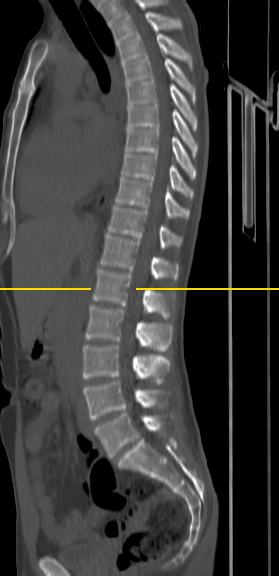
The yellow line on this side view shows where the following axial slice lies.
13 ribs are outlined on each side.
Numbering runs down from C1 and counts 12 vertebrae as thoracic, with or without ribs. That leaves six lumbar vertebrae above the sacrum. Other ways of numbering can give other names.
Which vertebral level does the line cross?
The slice is at L2.
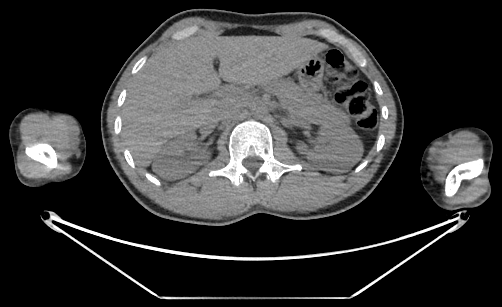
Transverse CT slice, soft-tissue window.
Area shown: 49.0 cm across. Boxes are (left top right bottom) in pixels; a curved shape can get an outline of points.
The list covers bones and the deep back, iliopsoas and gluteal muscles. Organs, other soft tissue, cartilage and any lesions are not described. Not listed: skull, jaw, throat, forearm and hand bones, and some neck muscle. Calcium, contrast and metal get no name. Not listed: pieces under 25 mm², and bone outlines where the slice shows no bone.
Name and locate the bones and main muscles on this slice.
Structures:
L2 vertebra: outline 251,121 268,129 272,156 277,162 298,165 300,169 287,170 273,181 267,172 260,170 264,159 251,153 241,159 245,171 238,175 237,184 222,174 211,176 212,171 221,170 230,162 229,145 233,130 241,123
Left 9th rib: (375 82 381 93)
Left 10th rib: (382 107 387 118)
Left 11th rib: (377 136 383 150)
Left 12th rib: (356 162 366 171)
Right 8th rib: (132 58 144 72)
Right 9th rib: (119 91 124 105)
Right 10th rib: (115 118 120 132)
Right 11th rib: (125 151 133 167)
Right 12th rib: (147 175 159 184)
Left humerus: (446 159 482 196)
Right humerus: (26 143 56 167)
Left deep back muscles: (261 172 343 208)
Right deep back muscles: (163 180 251 213)
Left psoas: (274 128 291 158)
Right psoas: (218 140 226 161)